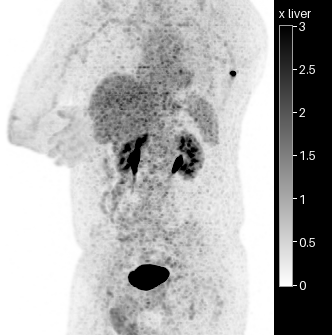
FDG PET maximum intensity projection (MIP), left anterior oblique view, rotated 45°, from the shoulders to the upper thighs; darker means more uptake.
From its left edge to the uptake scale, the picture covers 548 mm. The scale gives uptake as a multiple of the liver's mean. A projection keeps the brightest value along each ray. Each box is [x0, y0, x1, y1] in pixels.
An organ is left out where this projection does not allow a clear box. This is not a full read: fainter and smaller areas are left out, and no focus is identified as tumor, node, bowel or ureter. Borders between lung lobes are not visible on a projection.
Heart [130, 54, 194, 96]: peak uptake 2.5 times the liver's mean. Liver [85, 75, 166, 150]: projected value about 1.5 x the liver's mean. The spleen is at [173, 93, 219, 149], projected value about 1.1 x the liver's mean. Left kidney, [167, 130, 205, 183], peak above 3 times the liver's mean, the top of the scale. Right kidney [110, 130, 154, 179]: peak above 3 times the liver's mean, the top of the scale. The urinary bladder is at [126, 263, 171, 290], peak above 3 times the liver's mean, the top of the scale.
Focal uptake in or next to an arm or hand, at [228, 69, 236, 77]: peak above 3 times the liver's mean, the top of the scale.